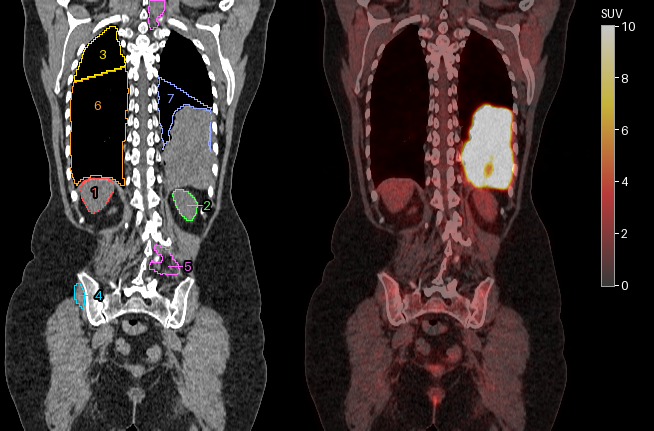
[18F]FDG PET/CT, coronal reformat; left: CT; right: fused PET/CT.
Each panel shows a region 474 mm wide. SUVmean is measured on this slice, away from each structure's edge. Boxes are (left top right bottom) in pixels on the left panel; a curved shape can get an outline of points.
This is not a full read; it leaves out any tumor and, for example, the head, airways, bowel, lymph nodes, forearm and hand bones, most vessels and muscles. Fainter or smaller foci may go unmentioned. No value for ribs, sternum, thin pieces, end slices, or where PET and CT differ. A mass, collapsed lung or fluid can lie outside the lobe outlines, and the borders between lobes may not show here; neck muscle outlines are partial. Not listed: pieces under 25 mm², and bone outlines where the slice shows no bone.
The plane lies in the back part of the trunk.
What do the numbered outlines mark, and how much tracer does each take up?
1: liver, SUVmean 2.1
2: left kidney, SUVmean 2.2
3: right upper lobe, SUVmean 0.4
4: right gluteus medius, SUVmean 1.1
5: left deep back muscles, SUVmean 0.8
6: right lower lobe, SUVmean 0.4
7: left lower lobe, SUVmean 0.6
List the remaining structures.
Right kidney: (107 206 116 213)
Left upper lobe: (158 32 212 106); SUVmean 0.4
Right deep back muscles: (97 229 142 280) and (123 0 139 29); SUVmean 0.8
Left gluteus maximus: (180 307 227 430); SUVmean 0.8
Right gluteus maximus: (48 298 91 430); SUVmean 0.8
Left gluteus medius: (187 287 202 319); SUVmean 0.8
Left ilium: (167 277 193 327); SUVmean 2.0
Right ilium: (78 272 104 325); SUVmean 1.8
Sacrum: (102 281 169 325); SUVmean 1.5
Left scapula: outline 215,22 219,26 217,34 219,51 223,58 227,58 233,73 233,93 230,102 227,100 228,82 221,65 217,41 210,31 198,29 195,25 211,26 and (219 0 232 10); SUVmean 0.9
Right scapula: outline 68,11 75,19 86,21 75,25 67,37 62,68 58,79 58,93 56,93 57,75 62,65 63,47 70,27 and (57 0 69 6); SUVmean 1.2
Vertebrae (parts of 18 levels): (142 0 147 5) and (140 9 146 18) and (121 15 128 21) and (138 22 146 33) and (125 28 132 38) and (154 28 160 38) and (135 36 149 46) and (128 41 158 57) and (131 56 139 66) and (144 56 153 68) and (133 67 137 80) and (147 69 152 80) and (135 88 137 96) and (148 88 151 95) and (135 105 138 111) and (148 105 151 111) and (134 118 138 128) and (148 120 151 128) and (132 131 139 145) and (147 133 153 145) and (131 148 139 164) and (146 148 153 164) and (147 167 155 186) and (131 169 139 186) and (130 189 141 207) and (148 189 158 205) and (135 212 139 224) and (142 212 161 241) and (157 232 170 244) and (144 240 151 254) and (140 259 145 273) and (132 274 142 284) and (147 279 153 288); SUVmean 1.5
Right ribs: outline 114,15 118,15 119,20 110,21 109,23 106,23 105,25 102,25 101,27 98,27 95,31 93,31 95,29 95,26 99,22 103,21 104,19 108,19 109,17 113,17 and (118 28 124 36) and (121 39 125 46) and (78 45 83 55) and (125 56 129 61) and (71 60 77 70) and (128 67 131 80) and (67 75 72 83) and (129 84 133 95) and (67 92 70 100) and (129 99 133 111) and (65 109 69 119) and (128 114 131 125) and (65 126 69 134) and (127 133 131 141) and (65 146 69 156) and (125 152 130 160) and (67 169 70 179) and (126 176 130 185) and (71 191 75 200)
Left ribs: (168 19 186 29) and (161 28 169 36) and (193 39 202 50) and (159 39 164 48) and (203 54 208 65) and (155 54 158 61) and (153 67 156 76) and (208 71 214 80) and (151 84 156 93) and (212 86 216 96) and (152 99 156 110) and (213 103 216 113) and (153 116 157 126) and (213 122 216 134) and (154 133 158 141) and (214 144 216 155) and (155 152 160 160) and (213 165 216 175) and (157 174 160 181) and (208 186 212 196) and (201 208 202 213)
An area of increased uptake lies in the chest, left of the midline, next to the left lower lobe, covering (159 103 214 190); peak above SUV 10, the top of the scale.